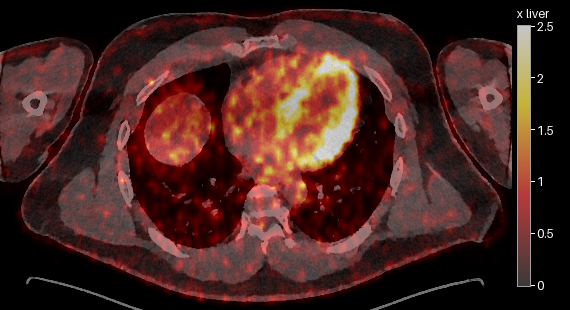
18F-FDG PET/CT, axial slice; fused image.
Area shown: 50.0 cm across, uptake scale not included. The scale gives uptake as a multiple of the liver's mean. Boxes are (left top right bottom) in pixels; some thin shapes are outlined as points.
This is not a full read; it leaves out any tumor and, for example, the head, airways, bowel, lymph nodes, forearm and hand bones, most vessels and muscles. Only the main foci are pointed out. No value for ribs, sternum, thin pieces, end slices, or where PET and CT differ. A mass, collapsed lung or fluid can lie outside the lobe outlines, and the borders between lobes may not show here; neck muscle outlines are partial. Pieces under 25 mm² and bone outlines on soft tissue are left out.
Lower chest and upper abdomen.
The liver is at (144 94 206 165), mean uptake on this slice 0.9 times the whole liver's mean. Left lower lobe, (290 164 392 242), mean uptake 0.4 times the liver's. Right lower lobe (127 121 254 248): mean uptake 0.3 times the liver's. The right middle lobe is at outline 222,63 226,70 215,78 223,81 221,85 225,89 220,106 221,137 213,134 212,103 209,102 213,89 201,85 167,91 151,104 141,122 147,97 158,86 187,72. Left upper lobe, (335 85 393 166), mean uptake 0.2 times the liver's. The myocardium is at outline 331,62 347,67 356,81 356,120 347,143 336,157 311,161 311,156 327,150 337,140 345,123 351,90 342,72 324,72 315,78 308,85 296,111 279,129 272,124 301,78, above 2.5 times the liver's mean, the top of the scale. Left atrium, (251 133 307 171), mean uptake 1.2 times the liver's. Right atrium (224 101 268 154): mean uptake 0.8 times the liver's. Left ventricle, (278 72 350 157), mean uptake 1.3 times the liver's. The right ventricle is at (238 56 322 124), mean uptake 1.0 times the liver's. Aorta (284 180 306 203): mean uptake 0.9 times the liver's. The left deep back muscles are at (269 239 316 274), mean uptake 0.2 times the liver's. Right deep back muscles (203 238 260 277): mean uptake 0.3 times the liver's. Left humerus, (479 85 503 110), mean uptake 0.3 times the liver's. Right humerus (21 91 45 114): mean uptake 0.2 times the liver's. Sternum at (243 35 279 53). Vertebrae (parts of three levels): (247 186 278 206) and (249 221 260 229) and (270 223 278 228) and (249 229 281 240) and (261 243 266 252). Right ribs: (137 72 166 104) and (118 121 128 149) and (118 172 133 206) and (232 213 248 242) and outline 149,229 153,229 173,242 177,251 188,255 188,257 180,257 166,251 151,237. Left ribs: (366 69 391 100) and (395 113 405 137) and (391 158 402 195) and (280 209 291 234) and outline 368,224 367,235 356,246 340,252 328,251 331,247 347,241.